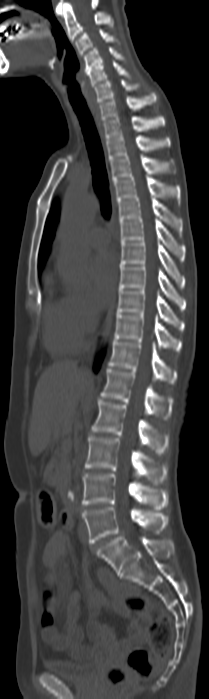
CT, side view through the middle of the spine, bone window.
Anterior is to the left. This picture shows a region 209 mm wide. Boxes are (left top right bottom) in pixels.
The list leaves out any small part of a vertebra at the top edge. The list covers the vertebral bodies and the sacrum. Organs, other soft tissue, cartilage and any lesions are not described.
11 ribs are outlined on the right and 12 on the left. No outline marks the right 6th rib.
Levels are numbered from the top of the neck down, with 7 cervical, then 12 thoracic (whether or not they carry ribs), then lumbar. Counted this way, this spine has four lumbar vertebrae, the last being L4. Other ways of numbering can give other names.
Vertebral levels from the top down:
- C2: (63 3 82 41) (with the dens)
- C3: (76 37 89 50)
- C4: (85 50 99 65)
- C5: (89 66 104 82)
- C6: (96 84 111 99)
- C7: (101 102 116 116)
- T1: (104 120 119 135)
- T2: (106 138 125 155)
- T3: (111 159 130 176)
- T4: (115 180 134 198)
- T5: (119 199 141 218)
- T6: (120 222 144 239)
- T7: (122 243 145 263)
- T8: (120 267 145 287)
- T9: (119 291 144 311)
- T10: (115 317 144 338)
- T11: (109 342 139 368)
- T12: (104 370 133 398)
- L1: (93 402 125 431)
- L2: (86 438 119 467)
- L3: (84 474 114 503)
- L4: (84 507 117 539)
- Sacrum and coccyx: (96 534 191 689)